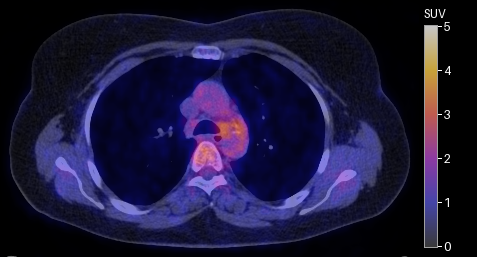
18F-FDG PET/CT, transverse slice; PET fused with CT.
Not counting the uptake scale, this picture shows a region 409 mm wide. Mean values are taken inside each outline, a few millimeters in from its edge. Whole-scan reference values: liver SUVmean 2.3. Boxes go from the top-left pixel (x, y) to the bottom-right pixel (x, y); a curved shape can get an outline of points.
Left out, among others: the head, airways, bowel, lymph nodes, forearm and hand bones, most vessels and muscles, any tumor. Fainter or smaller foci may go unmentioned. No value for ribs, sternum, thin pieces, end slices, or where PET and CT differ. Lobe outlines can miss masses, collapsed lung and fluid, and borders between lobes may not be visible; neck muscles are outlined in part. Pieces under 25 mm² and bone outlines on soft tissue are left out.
Thoracic level.
Outlined structures:
Right lower lobe: outline (179, 177) (166, 193) (152, 202) (134, 203) (125, 199) (164, 186)
Left upper lobe: (224, 55) to (323, 200); SUVmean about 0.5, well below the liver
Right upper lobe: (91, 58) to (218, 199); SUVmean about 0.4, well below the liver
Aorta: (196, 80) to (229, 116) and (222, 126) to (249, 159); SUVmean about 1.9, below the liver
Left deep back muscles: (214, 189) to (244, 211); SUVmean about 0.9
Right deep back muscles: (173, 189) to (204, 211); SUVmean about 0.9
Left scapula: (300, 169) to (355, 213)
Right scapula: (56, 157) to (103, 207)
Sternum: (193, 46) to (220, 59)
Vertebra: (193, 141) to (221, 171) and (188, 175) to (226, 193); SUVmean about 2.4
Right ribs: (85, 95) to (98, 142) and (88, 161) to (99, 186) and (111, 200) to (149, 214)
Left ribs: (310, 86) to (329, 122) and (318, 149) to (327, 173) and (274, 190) to (307, 208)